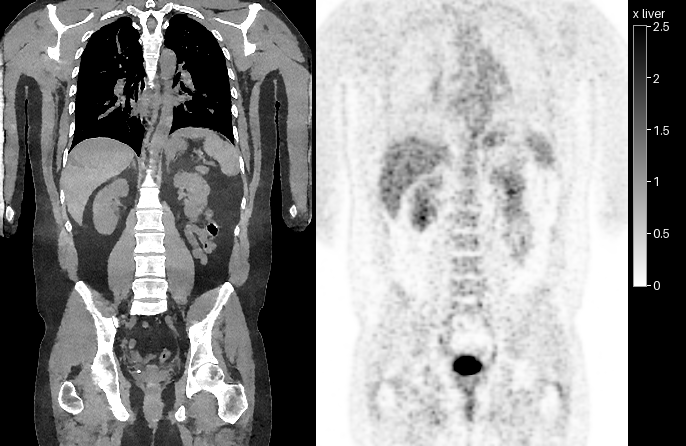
[18F]FDG PET/CT, coronal reformat; CT on the left, PET in inverted gray scale on the right.
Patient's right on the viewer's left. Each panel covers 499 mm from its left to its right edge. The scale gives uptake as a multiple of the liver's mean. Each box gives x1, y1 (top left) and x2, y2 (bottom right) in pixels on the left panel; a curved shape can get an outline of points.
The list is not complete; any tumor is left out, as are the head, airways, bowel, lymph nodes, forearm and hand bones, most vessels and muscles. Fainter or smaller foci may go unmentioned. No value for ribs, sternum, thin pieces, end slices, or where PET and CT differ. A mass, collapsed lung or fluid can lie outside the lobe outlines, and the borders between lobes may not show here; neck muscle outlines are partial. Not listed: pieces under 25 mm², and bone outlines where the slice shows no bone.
The plane lies in the middle of the trunk.
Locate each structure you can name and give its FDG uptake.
Anatomy and uptake:
- Left adrenal gland: x1=166 y1=157 x2=170 y2=170
- Right adrenal gland: x1=128 y1=159 x2=134 y2=168
- Urinary bladder: x1=146 y1=364 x2=157 y2=370
- Left kidney: x1=174 y1=172 x2=209 y2=219; mean uptake 1.2 times the liver's
- Right kidney: x1=93 y1=179 x2=127 y2=233; mean uptake 1.1 times the liver's
- Liver: x1=63 y1=136 x2=132 y2=224; here 1.0 times the whole liver's mean
- Left lower lobe: x1=170 y1=56 x2=233 y2=141; mean uptake 0.3 times the liver's
- Right lower lobe: x1=70 y1=80 x2=143 y2=153 and x1=128 y1=59 x2=143 y2=80; mean uptake 0.3 times the liver's
- Right middle lobe: x1=76 y1=86 x2=99 y2=98
- Left upper lobe: x1=165 y1=12 x2=228 y2=85; mean uptake 0.2 times the liver's
- Right upper lobe: x1=77 y1=15 x2=142 y2=89; mean uptake 0.3 times the liver's
- Pancreas: x1=196 y1=165 x2=209 y2=174
- Spleen: outline 180,127 207,127 221,139 230,142 237,150 238,170 230,174 222,171 220,162 207,153 204,145 204,135 187,136 182,134 173,138 173,132; mean uptake 0.8 times the liver's
- Stomach: x1=165 y1=137 x2=187 y2=156; mean uptake 0.8 times the liver's
- Aorta: outline 165,47 171,49 176,56 169,89 172,116 167,138 160,146 155,168 152,168 149,164 149,141 154,134 165,101 166,85 161,76 160,65 161,50; mean uptake 0.9 times the liver's
- Portal and splenic vein: x1=197 y1=154 x2=202 y2=159
- Pulmonary artery: x1=183 y1=71 x2=189 y2=80
- Left deep back muscles: x1=155 y1=0 x2=171 y2=8
- Right deep back muscles: x1=127 y1=0 x2=144 y2=10; mean uptake 0.3 times the liver's
- Left gluteus maximus: x1=216 y1=430 x2=240 y2=445; mean uptake 0.2 times the liver's
- Right gluteus maximus: x1=62 y1=422 x2=85 y2=445 and x1=52 y1=350 x2=60 y2=373; mean uptake 0.2 times the liver's
- Left gluteus medius: x1=219 y1=294 x2=250 y2=379; mean uptake 0.3 times the liver's
- Right gluteus medius: x1=55 y1=291 x2=87 y2=381; mean uptake 0.3 times the liver's
- Left gluteus minimus: outline 214,322 218,324 218,344 231,376 227,376 224,373 218,361 214,358 214,350 210,340; mean uptake 0.3 times the liver's
- Right gluteus minimus: outline 92,330 95,332 95,355 87,373 81,379 75,380 75,377 84,368 90,354
- Left psoas: x1=163 y1=207 x2=192 y2=298; mean uptake 0.2 times the liver's
- Left iliopsoas: x1=188 y1=295 x2=213 y2=321; mean uptake 0.2 times the liver's
- Right psoas: x1=108 y1=211 x2=135 y2=298; mean uptake 0.2 times the liver's
- Right iliopsoas: x1=93 y1=291 x2=114 y2=314; mean uptake 0.2 times the liver's
- Left ilium and acetabulum: outline 225,281 230,282 233,286 233,291 215,319 210,335 211,351 217,363 214,366 204,366 197,372 195,376 202,388 188,396 186,384 191,356 189,330 191,326 204,319 212,309; mean uptake 0.4 times the liver's
- Left ischium: x1=174 y1=405 x2=183 y2=420; mean uptake 0.6 times the liver's
- Right ilium, acetabulum and ischium: outline 76,281 81,281 86,287 90,300 99,313 105,319 111,319 114,330 111,354 117,375 118,399 128,414 125,420 117,419 107,394 97,384 96,376 91,369 91,362 97,350 97,335 93,317 83,303 79,292 74,288; mean uptake 0.4 times the liver's
- Sacrum: x1=131 y1=300 x2=165 y2=314; mean uptake 0.7 times the liver's
- Left femur: x1=196 y1=364 x2=247 y2=423; mean uptake 0.2 times the liver's
- Right femur: x1=58 y1=381 x2=82 y2=414 and x1=91 y1=371 x2=99 y2=384; mean uptake 0.1 times the liver's
- Left humerus: x1=290 y1=205 x2=296 y2=215
- Right humerus: x1=5 y1=206 x2=12 y2=219
- Left scapula: outline 252,2 258,2 261,6 246,31 248,40 254,42 254,50 246,54 243,30 237,25 220,19 242,22 249,14 249,6; mean uptake 0.4 times the liver's
- Right scapula: outline 47,4 54,5 55,14 63,24 72,24 90,15 89,18 67,26 62,30 57,41 57,59 52,58 48,53 48,45 56,43 57,31 49,19; mean uptake 0.4 times the liver's
- Vertebrae (parts of 12 levels): x1=145 y1=0 x2=154 y2=5 and outline 170,1 172,3 169,10 164,14 158,16 157,18 151,10 148,11 148,14 145,18 140,18 139,15 133,14 127,8 127,5 131,4 142,11 151,9 158,10 and x1=140 y1=17 x2=162 y2=39 and x1=143 y1=40 x2=160 y2=54 and x1=144 y1=55 x2=157 y2=69 and x1=147 y1=70 x2=153 y2=76 and x1=143 y1=176 x2=153 y2=184 and x1=138 y1=187 x2=160 y2=205 and x1=135 y1=210 x2=163 y2=228 and x1=133 y1=232 x2=164 y2=250 and x1=133 y1=255 x2=165 y2=274 and x1=132 y1=279 x2=167 y2=296; mean uptake 0.7 times the liver's
- Right ribs: x1=101 y1=10 x2=121 y2=19 and x1=133 y1=22 x2=139 y2=28 and x1=82 y1=31 x2=92 y2=40 and x1=75 y1=47 x2=82 y2=58 and x1=72 y1=67 x2=78 y2=76 and x1=69 y1=84 x2=75 y2=94 and x1=69 y1=102 x2=74 y2=114 and x1=69 y1=122 x2=74 y2=136 and x1=63 y1=149 x2=67 y2=165 and x1=60 y1=190 x2=62 y2=203 and x1=65 y1=221 x2=70 y2=230
- Left ribs: x1=174 y1=5 x2=201 y2=16 and x1=163 y1=21 x2=167 y2=28 and x1=212 y1=30 x2=221 y2=39 and x1=221 y1=47 x2=229 y2=59 and x1=228 y1=69 x2=232 y2=79 and x1=230 y1=87 x2=235 y2=98 and x1=230 y1=105 x2=236 y2=116 and x1=232 y1=126 x2=237 y2=140 and x1=239 y1=156 x2=243 y2=173 and x1=241 y1=197 x2=243 y2=208 and x1=235 y1=226 x2=238 y2=234
Increased uptake in or close to the urinary bladder lies at x1=137 y1=356 x2=165 y2=375; peak above 2.5 times the liver's mean, the top of the scale. On PET there is increased uptake at x1=192 y1=190 x2=197 y2=193, in or next to the left kidney (peak uptake 2.1 times the liver's mean). On PET there is increased uptake at x1=104 y1=216 x2=108 y2=219, in or next to the right kidney (peak above 2.5 times the liver's mean, the top of the scale). The bladder's uptake reaches beyond its CT outline.